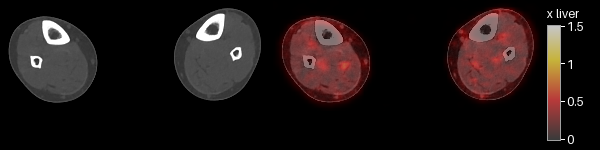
PET/CT with FDG, axial slice (bone window); left: CT; right: fused PET/CT.
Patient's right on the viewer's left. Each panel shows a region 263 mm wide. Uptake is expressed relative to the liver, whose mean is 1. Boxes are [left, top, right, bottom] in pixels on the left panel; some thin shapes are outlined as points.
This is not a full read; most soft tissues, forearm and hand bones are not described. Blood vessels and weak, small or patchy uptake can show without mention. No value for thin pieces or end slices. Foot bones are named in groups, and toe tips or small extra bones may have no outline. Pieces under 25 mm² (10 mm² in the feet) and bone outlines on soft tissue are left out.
The slice passes through the lower legs.
[{"structure": "left fibula", "location": "[231, 45, 242, 59]"}, {"structure": "right fibula", "location": "[30, 54, 41, 67]"}, {"structure": "left tibia", "location": "[196, 11, 225, 43]", "uptake": "mean uptake 0.1 times the liver's"}, {"structure": "right tibia", "location": "[41, 19, 69, 46]", "uptake": "mean uptake 0.1 times the liver's"}]